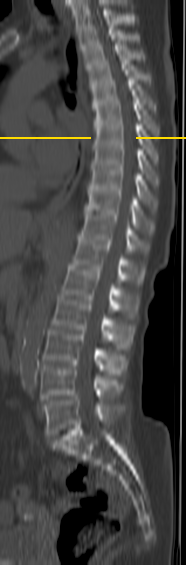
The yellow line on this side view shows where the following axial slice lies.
The line crosses the T7 vertebral body.
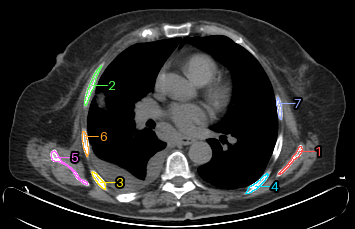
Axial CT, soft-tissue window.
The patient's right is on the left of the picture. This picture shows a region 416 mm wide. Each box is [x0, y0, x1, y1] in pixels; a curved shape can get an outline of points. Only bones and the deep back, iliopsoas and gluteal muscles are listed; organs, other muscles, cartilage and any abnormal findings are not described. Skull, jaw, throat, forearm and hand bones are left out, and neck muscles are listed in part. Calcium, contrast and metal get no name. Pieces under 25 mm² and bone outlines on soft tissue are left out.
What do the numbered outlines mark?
1: left scapula
2: right 4th rib
3: right 6th rib
4: left 7th rib
5: right scapula
6: right 5th rib
7: left 5th rib
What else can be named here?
T7 vertebra: [166, 152, 189, 178] and [163, 184, 194, 197]
Left 4th rib: [242, 43, 255, 56]
Left 6th rib: [273, 136, 281, 159]
Right 7th rib: [117, 194, 135, 201]
Sternum: [165, 24, 189, 36]
Left deep back muscles: [183, 191, 215, 205]
Right deep back muscles: [144, 192, 174, 206]